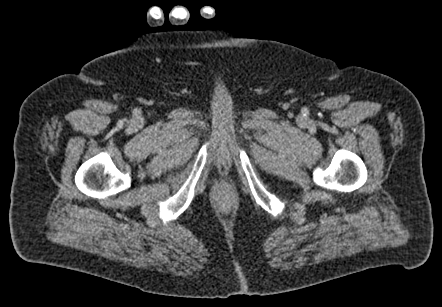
Axial CT, soft-tissue window.
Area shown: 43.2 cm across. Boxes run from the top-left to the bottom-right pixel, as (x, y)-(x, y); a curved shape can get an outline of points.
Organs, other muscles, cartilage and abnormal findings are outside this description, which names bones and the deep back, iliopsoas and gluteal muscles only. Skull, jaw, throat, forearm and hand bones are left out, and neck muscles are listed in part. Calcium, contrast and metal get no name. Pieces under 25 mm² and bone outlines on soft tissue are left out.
The slice passes through the pelvis.
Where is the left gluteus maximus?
At (269, 204)-(399, 267).
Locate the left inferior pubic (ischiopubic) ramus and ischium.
Outline (240, 150) (247, 154) (260, 184) (282, 202) (282, 210) (276, 215) (255, 200) (241, 166).
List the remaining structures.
Right inferior pubic (ischiopubic) ramus and ischium: outline (203, 145) (207, 153) (194, 185) (193, 197) (176, 218) (164, 223) (160, 218) (160, 202) (171, 198) (188, 180)
Right femur: (75, 152)-(129, 198)
Right gluteus maximus: (54, 205)-(203, 272)
Left femur: (314, 149)-(367, 191)